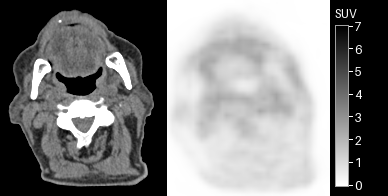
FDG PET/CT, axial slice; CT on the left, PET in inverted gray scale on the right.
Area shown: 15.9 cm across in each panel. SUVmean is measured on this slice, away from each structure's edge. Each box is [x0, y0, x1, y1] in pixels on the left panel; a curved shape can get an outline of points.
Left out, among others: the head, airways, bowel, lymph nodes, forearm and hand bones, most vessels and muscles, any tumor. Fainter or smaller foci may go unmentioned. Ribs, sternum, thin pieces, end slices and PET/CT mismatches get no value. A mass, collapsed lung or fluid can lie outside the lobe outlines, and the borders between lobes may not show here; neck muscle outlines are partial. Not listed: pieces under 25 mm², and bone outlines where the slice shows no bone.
Level of the upper cervical spine.
Cervical vertebra [57, 98, 113, 152]: mean SUV 1.5.